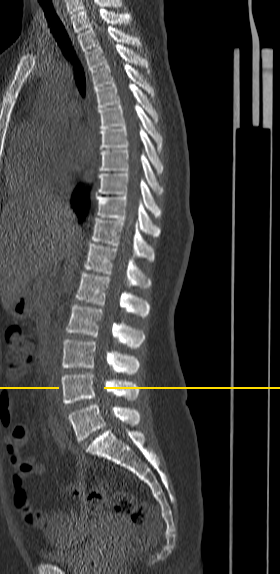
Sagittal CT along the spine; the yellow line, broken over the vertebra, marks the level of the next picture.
The line crosses the L4 vertebral body.
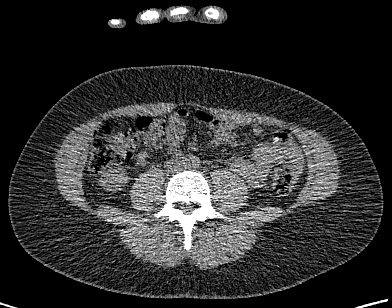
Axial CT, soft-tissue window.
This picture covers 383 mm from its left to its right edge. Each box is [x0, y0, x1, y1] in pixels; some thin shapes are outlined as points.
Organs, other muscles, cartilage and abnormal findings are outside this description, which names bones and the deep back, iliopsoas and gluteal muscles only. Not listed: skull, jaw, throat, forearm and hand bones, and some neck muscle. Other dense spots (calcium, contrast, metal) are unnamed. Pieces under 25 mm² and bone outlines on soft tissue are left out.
Anatomy:
L4 vertebra: outline 186,171 204,178 210,205 222,216 197,217 191,226 188,248 184,247 181,222 177,218 170,220 167,214 156,215 166,203 171,178
Left deep back muscles: [195, 222, 251, 265]
Right deep back muscles: [121, 222, 182, 264]
Left psoas: [212, 171, 245, 208]
Right psoas: [131, 169, 165, 210]